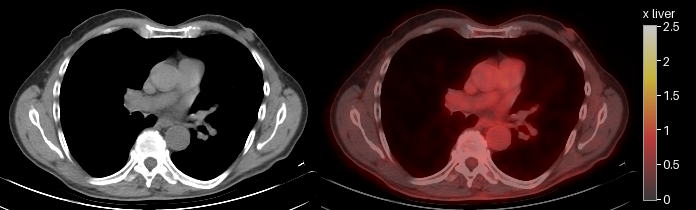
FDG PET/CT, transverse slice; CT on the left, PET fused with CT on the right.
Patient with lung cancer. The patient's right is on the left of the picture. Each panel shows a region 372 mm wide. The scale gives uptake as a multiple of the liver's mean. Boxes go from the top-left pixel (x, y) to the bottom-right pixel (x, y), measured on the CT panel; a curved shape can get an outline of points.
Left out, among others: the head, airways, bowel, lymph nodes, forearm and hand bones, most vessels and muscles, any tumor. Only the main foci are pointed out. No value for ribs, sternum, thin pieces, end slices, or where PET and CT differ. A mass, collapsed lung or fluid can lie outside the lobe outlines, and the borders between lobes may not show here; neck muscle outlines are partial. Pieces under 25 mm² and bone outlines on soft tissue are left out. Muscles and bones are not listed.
The slice passes through the chest.
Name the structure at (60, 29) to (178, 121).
Right upper lobe, mean uptake 0.1 times the liver's.
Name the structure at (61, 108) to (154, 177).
Right lower lobe, mean uptake 0.2 times the liver's.
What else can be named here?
Aorta: (151, 62) to (178, 88) and (165, 125) to (190, 151); mean uptake 0.8 times the liver's
Left upper lobe: (179, 35) to (263, 127); mean uptake 0.2 times the liver's
Left lower lobe: (171, 122) to (251, 179); mean uptake 0.2 times the liver's
Pulmonary artery: (178, 59) to (202, 91) and (128, 95) to (167, 110); mean uptake 0.8 times the liver's